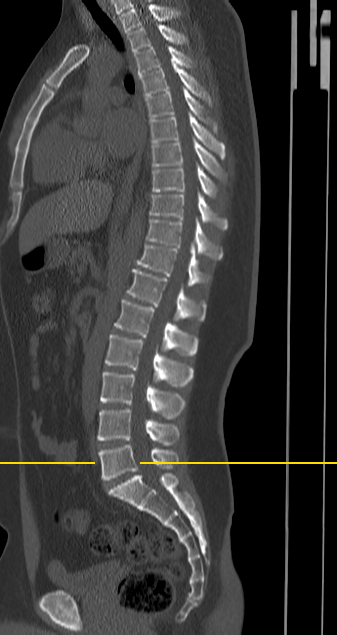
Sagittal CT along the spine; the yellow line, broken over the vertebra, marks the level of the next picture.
Level: L5.
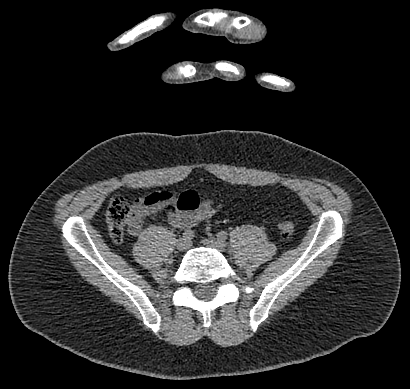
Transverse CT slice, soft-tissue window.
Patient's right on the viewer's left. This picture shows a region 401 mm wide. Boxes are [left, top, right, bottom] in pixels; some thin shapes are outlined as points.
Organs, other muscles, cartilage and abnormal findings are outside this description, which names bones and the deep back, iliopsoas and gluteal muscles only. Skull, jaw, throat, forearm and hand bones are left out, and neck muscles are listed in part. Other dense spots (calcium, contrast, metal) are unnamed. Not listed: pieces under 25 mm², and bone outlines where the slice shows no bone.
Labeled structures:
L5 vertebra: [174, 248, 239, 282] and outline 221,288 234,295 234,299 212,308 208,325 205,325 205,318 199,310 175,302 186,289 198,301 211,301
Left ilium: outline 328,211 337,212 341,217 341,236 276,295 267,316 254,330 251,309 260,299 261,292 305,253 320,217
Right ilium: outline 71,217 82,218 85,230 102,259 144,292 159,315 156,331 145,324 131,298 66,240 63,224
Left deep back muscles: [214, 304, 247, 344]
Right deep back muscles: [161, 303, 200, 342]
Left gluteus medius: outline 334,244 337,253 330,268 293,302 275,311 272,306 278,295 318,255
Right gluteus medius: outline 68,248 85,258 127,295 136,308 136,316 81,276 66,256
Left psoas: [228, 226, 271, 267]
Left iliacus: outline 312,223 316,223 316,227 304,253 281,273 265,279 263,272 293,248
Right psoas: [134, 228, 174, 273]
Right iliacus: outline 92,231 112,252 130,264 142,282 132,282 103,259 92,240